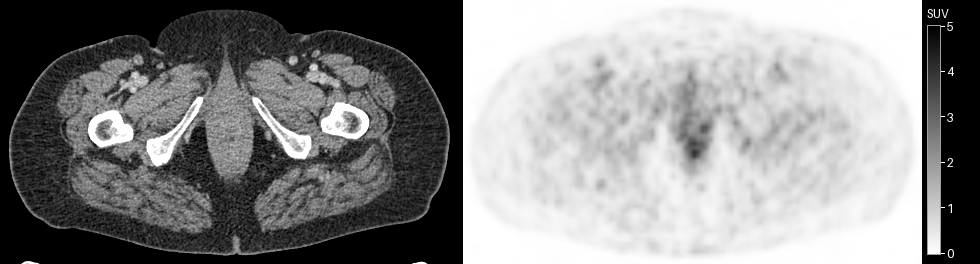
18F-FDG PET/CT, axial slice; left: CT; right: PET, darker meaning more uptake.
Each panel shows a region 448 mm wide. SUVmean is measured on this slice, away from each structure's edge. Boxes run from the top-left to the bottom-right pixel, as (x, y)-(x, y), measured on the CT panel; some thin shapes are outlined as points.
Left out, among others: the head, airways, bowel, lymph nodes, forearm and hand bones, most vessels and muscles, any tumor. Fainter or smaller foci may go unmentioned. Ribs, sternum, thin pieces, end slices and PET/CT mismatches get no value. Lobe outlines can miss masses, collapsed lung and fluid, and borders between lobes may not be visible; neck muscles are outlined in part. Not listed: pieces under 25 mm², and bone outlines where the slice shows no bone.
The slice passes through the pelvis.
On this slice:
Left gluteus maximus: (260, 152)-(387, 228); SUVmean about 0.7
Right gluteus maximus: (75, 161)-(207, 228); SUVmean about 0.6
Left iliopsoas: (329, 92)-(341, 102)
Left inferior pubic (ischiopubic) ramus and ischium: outline (252, 97) (260, 99) (281, 127) (311, 139) (311, 149) (305, 158) (292, 158) (286, 152) (256, 109); SUVmean about 1.4
Right inferior pubic (ischiopubic) ramus and ischium: outline (197, 97) (202, 97) (199, 109) (172, 146) (169, 158) (163, 164) (154, 164) (147, 153) (147, 140) (168, 134); SUVmean about 1.3
Left femur: (321, 102)-(368, 138); SUVmean about 1.2
Right femur: (88, 110)-(132, 146); SUVmean about 1.0